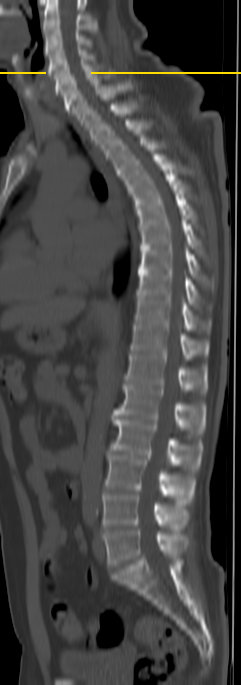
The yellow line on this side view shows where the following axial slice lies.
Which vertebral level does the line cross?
Level: C5.
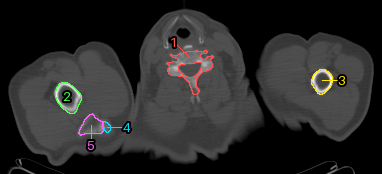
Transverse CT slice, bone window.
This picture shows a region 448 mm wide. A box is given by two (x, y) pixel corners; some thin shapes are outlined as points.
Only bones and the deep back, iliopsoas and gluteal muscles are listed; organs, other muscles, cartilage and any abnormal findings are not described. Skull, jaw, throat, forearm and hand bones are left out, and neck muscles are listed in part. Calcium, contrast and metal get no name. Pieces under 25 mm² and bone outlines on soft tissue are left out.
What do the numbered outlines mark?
1: C5 vertebra
2: right humerus
3: left humerus
4: right clavicle
5: right scapula
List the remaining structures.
Part of C4: (184, 46)-(190, 48)
Part of C6: (190, 95)-(193, 102) and (195, 95)-(199, 101)